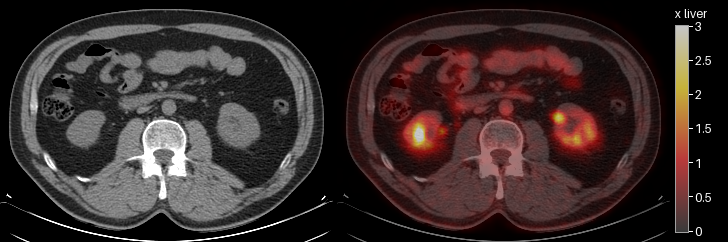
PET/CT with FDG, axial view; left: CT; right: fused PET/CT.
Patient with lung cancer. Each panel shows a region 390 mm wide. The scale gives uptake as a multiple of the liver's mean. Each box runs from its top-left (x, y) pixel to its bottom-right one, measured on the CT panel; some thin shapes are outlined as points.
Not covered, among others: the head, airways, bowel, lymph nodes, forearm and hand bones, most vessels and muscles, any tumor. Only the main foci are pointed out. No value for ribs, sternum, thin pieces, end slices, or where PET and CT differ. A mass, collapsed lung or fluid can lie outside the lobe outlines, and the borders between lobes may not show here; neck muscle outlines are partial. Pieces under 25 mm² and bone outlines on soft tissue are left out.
Abdominal level.
Left kidney, (216, 103) to (259, 148), about 1.1 x liver. The right kidney is at (66, 110) to (104, 146), about 1.7 x liver. Aorta: (162, 100) to (176, 114). The IVC is at (137, 106) to (148, 112). The left paraspinal muscles are at (170, 169) to (232, 217), about 0.2 x liver. Right paraspinal muscles, (87, 168) to (156, 214), about 0.3 x liver. Left psoas muscle (186, 122) to (210, 159): about 0.2 x liver. The right psoas muscle is at (118, 120) to (141, 157), about 0.3 x liver. Vertebrae (parts of two levels) (128, 120) to (187, 177) and (149, 164) to (160, 176) and (169, 165) to (179, 174) and (159, 179) to (165, 198): about 0.3 x liver. The right ribs are at (44, 153) to (54, 169) and (79, 177) to (88, 181). Left rib at (281, 154) to (290, 167).
On PET there is increased uptake at (218, 114) to (225, 120), in or next to the left kidney (up to 2.5 x liver). Increased uptake in or close to the right kidney lies at (76, 124) to (87, 144); peak above the display maximum of 3 x liver.